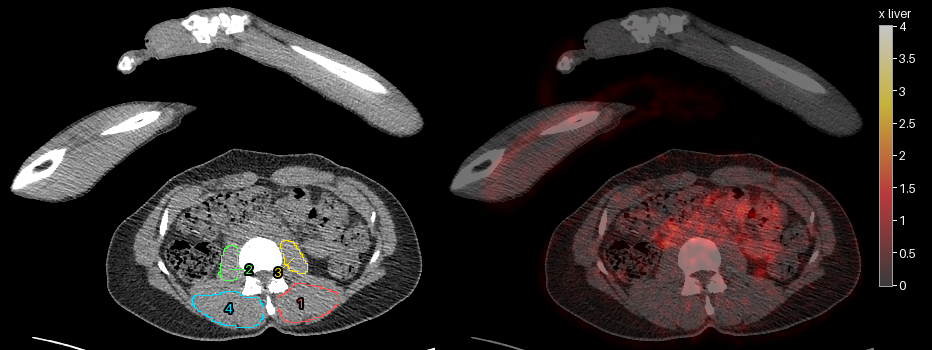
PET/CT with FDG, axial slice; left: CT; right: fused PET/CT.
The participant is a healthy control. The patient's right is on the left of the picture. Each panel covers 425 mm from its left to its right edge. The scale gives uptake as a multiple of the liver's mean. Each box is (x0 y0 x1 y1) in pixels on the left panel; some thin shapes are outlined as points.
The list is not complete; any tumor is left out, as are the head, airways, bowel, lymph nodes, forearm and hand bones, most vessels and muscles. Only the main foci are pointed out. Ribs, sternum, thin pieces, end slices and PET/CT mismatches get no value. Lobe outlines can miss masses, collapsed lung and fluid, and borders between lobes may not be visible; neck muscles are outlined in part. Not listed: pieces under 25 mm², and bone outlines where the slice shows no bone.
The slice passes through the abdomen.
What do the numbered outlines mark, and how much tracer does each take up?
1: left deep back muscles, mean uptake 0.2 times the liver's
2: right psoas, mean uptake 0.3 times the liver's
3: left psoas, mean uptake 0.3 times the liver's
4: right deep back muscles, mean uptake 0.2 times the liver's
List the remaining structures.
Vertebrae (parts of two levels): (240 237 280 294) and (272 274 287 290) and (269 281 279 291) and (251 285 259 294) and (266 298 274 314); mean uptake 0.5 times the liver's
Right ribs: (160 211 166 234) and (158 261 166 273)
Left rib: (371 251 379 260)